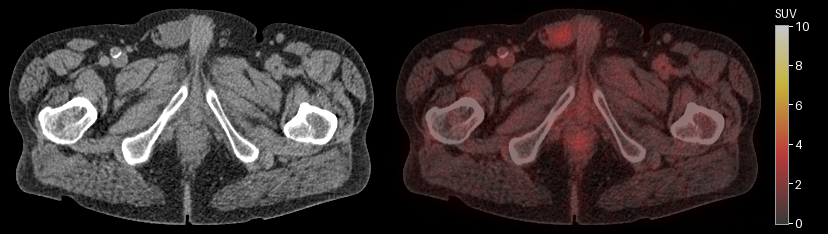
18F-FDG PET/CT, transverse slice; left: CT; right: fused PET/CT.
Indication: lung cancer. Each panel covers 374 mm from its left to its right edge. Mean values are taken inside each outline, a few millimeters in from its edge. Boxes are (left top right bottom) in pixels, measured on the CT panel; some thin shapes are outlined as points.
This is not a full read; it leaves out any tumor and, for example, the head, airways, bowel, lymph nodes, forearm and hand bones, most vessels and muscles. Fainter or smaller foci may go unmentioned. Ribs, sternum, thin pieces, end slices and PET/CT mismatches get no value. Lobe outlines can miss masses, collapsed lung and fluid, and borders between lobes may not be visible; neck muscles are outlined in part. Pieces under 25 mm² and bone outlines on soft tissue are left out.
The slice passes through the pelvis.
Left gluteus maximus, (215 152 345 210), SUVmean 0.6. Right gluteus maximus, (35 148 160 204), SUVmean 0.6. Left iliopsoas, (289 88 307 105), SUVmean 1.2. Right iliopsoas (75 69 102 97): SUVmean 1.1. The left inferior pubic (ischiopubic) ramus and ischium are at outline 208,88 216,94 234,131 257,149 253,161 241,161 235,154 228,135 206,99, SUVmean 0.9. The right inferior pubic (ischiopubic) ramus and ischium are at outline 184,85 187,86 187,96 157,135 147,159 129,164 121,148 124,138 150,129, SUVmean 0.8. The left femur is at (284 102 336 144), SUVmean 1.0. The right femur is at (39 96 96 143), SUVmean 0.8.